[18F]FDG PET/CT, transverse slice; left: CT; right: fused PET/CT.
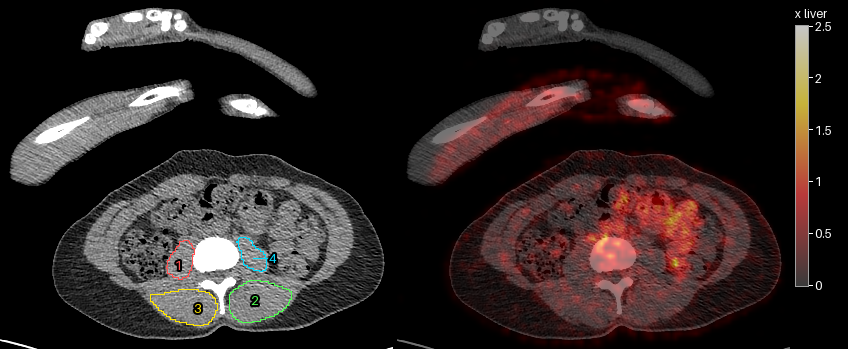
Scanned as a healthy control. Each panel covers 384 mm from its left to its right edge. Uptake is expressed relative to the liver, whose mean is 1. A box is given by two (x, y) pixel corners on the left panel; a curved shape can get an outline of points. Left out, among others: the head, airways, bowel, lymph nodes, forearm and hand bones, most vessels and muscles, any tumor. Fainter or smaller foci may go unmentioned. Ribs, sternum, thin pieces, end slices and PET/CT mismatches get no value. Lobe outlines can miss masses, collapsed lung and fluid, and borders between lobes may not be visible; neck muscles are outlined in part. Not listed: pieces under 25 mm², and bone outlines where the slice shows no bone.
The slice passes through the abdomen.
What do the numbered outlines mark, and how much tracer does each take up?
1: right psoas, mean uptake 0.2 times the liver's
2: left deep back muscles, mean uptake 0.2 times the liver's
3: right deep back muscles, mean uptake 0.2 times the liver's
4: left psoas, mean uptake 0.2 times the liver's
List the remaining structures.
Vertebra: (193, 237)-(237, 271) and outline (226, 278) (232, 278) (234, 284) (229, 285) (223, 292) (223, 313) (221, 313) (218, 294) (212, 288) (204, 288) (201, 285) (206, 280) (212, 281) (215, 285) (220, 285)